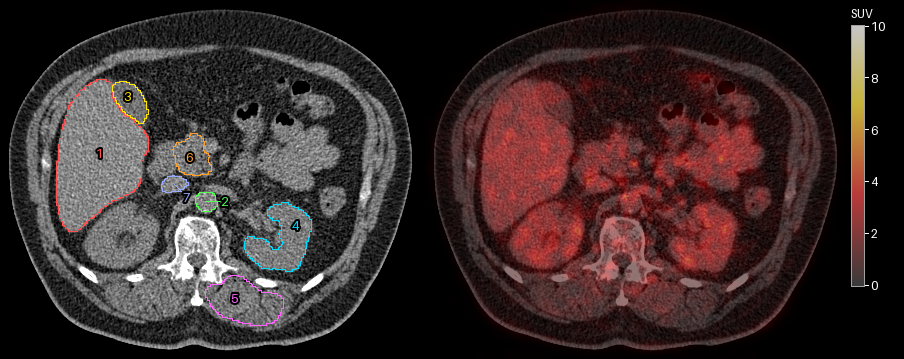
FDG PET/CT, transverse slice; CT on the left, PET fused with CT on the right.
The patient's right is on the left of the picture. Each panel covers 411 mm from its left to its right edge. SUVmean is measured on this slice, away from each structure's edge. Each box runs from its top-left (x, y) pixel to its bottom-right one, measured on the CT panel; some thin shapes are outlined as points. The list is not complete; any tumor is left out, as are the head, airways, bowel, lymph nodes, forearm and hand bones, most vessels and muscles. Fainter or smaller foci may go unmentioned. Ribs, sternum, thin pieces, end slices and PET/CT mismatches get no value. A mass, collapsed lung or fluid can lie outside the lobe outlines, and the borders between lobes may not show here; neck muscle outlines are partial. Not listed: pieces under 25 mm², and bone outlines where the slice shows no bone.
Abdominal level.
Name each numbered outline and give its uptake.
1: liver, SUVmean 2.4
2: aorta, SUVmean 2.7
3: gallbladder, SUVmean 1.9
4: left kidney, SUVmean 2.8
5: left deep back muscles, SUVmean 1.1
6: pancreas, SUVmean 2.0
7: inferior vena cava, SUVmean 2.7
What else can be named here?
Right kidney: (84, 202) to (158, 268); SUVmean 2.7
Right deep back muscles: (110, 275) to (188, 317); SUVmean 1.0
Vertebrae (parts of two levels): (158, 216) to (237, 282) and (182, 272) to (191, 277) and (201, 273) to (212, 280) and (192, 292) to (201, 305); SUVmean 1.7
Right ribs: (79, 266) to (97, 282) and (127, 275) to (141, 280)
Left ribs: (302, 273) to (323, 289) and (256, 278) to (277, 286)
Increased uptake in or close to the left kidney lies at (260, 257) to (265, 262); peak SUV 4.7 in this picture. Increased uptake in or close to the right kidney lies at (150, 227) to (154, 235); peak SUV 4.5 in this picture.